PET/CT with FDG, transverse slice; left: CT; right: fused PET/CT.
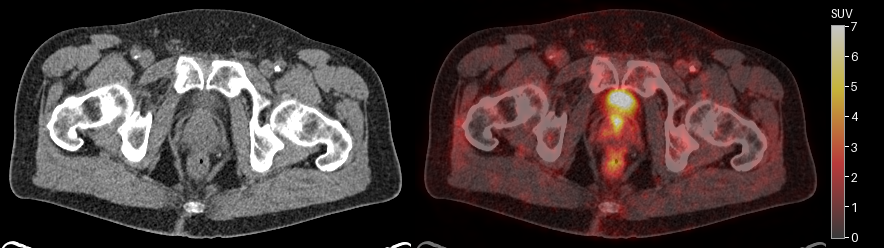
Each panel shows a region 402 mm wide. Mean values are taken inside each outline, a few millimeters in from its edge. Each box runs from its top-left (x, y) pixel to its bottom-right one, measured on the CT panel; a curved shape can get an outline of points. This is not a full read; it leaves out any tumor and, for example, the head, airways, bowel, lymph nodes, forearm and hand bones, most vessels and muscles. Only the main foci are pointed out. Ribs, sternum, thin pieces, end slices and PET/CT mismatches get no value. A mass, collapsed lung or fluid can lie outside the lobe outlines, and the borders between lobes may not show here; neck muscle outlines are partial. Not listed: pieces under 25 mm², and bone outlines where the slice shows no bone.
The slice passes through the pelvis.
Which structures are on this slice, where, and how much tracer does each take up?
| Structure | Location | Uptake |
|---|---|---|
| urinary bladder | (196, 96) to (217, 107) | - |
| left femoral artery | (275, 59) to (285, 70) | - |
| right femoral artery | (131, 48) to (141, 58) | - |
| left femoral vein | (260, 61) to (273, 77) | - |
| right femoral vein | (140, 51) to (153, 66) | - |
| left gluteus maximus | (214, 162) to (367, 218) | SUVmean about 0.7 |
| right gluteus maximus | (38, 150) to (168, 207) | SUVmean about 0.6 |
| left iliopsoas | (280, 67) to (322, 106) | SUVmean about 0.7 |
| right iliopsoas | (91, 54) to (130, 80) | SUVmean about 0.7 |
| left acetabulum, ischium and pubic bone | outline (214, 61) (241, 65) (251, 86) (263, 101) (267, 101) (257, 111) (257, 123) (273, 128) (274, 135) (282, 142) (282, 149) (273, 154) (270, 166) (262, 172) (251, 164) (249, 122) (254, 113) (251, 91) (242, 87) (236, 95) (228, 97) (219, 90) (208, 89) (206, 84) | SUVmean about 1.3 |
| right ischium | (118, 113) to (151, 161) | SUVmean about 0.9 |
| right pubic bone | (174, 56) to (202, 92) | SUVmean about 1.4 |
| coccyx or lowest sacrum | (186, 202) to (199, 212) | - |
| left femur | (269, 99) to (351, 170) | SUVmean about 0.7 |
| right femur | (47, 83) to (133, 150) | SUVmean about 0.7 |
On PET there is increased uptake at (192, 90) to (219, 131), in or next to the urinary bladder (peak over SUV 7, where the scale ends).